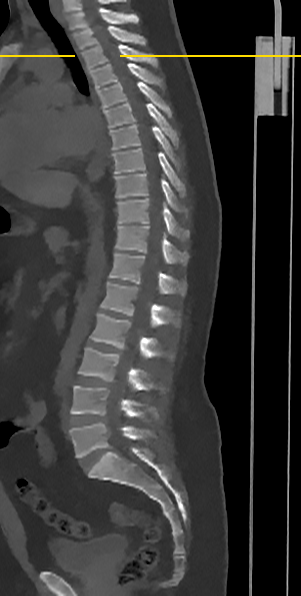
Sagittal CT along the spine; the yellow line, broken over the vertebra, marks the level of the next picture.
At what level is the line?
Level: T3.
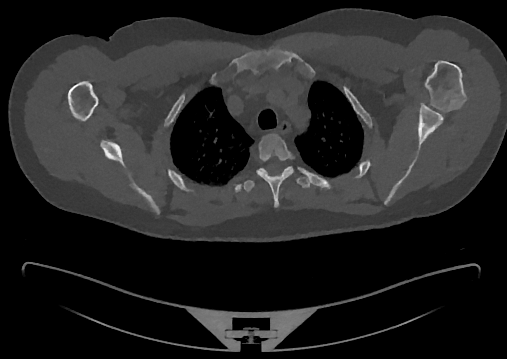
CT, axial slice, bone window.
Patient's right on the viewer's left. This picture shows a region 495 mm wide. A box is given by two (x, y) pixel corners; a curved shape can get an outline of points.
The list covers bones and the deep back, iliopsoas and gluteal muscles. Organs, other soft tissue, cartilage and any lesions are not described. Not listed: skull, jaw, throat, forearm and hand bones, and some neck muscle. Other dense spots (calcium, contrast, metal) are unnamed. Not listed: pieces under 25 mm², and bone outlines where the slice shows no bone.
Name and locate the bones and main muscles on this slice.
[{"structure": "T3", "location": "(259, 135)-(290, 161) and outline (290, 172) (292, 174) (279, 182) (279, 206) (274, 208) (273, 190) (270, 182) (260, 177) (259, 173) (264, 173) (273, 179) (279, 178) (283, 173)"}, {"structure": "part of T4", "location": "(296, 176)-(310, 188) and (244, 179)-(256, 192) and (283, 167)-(292, 172) and (259, 169)-(266, 174)"}, {"structure": "left rib 2", "location": "(343, 84)-(371, 124)"}, {"structure": "left rib 3", "location": "(358, 159)-(369, 176)"}, {"structure": "left rib 4", "location": "(300, 168)-(334, 189)"}, {"structure": "right rib 2", "location": "(166, 91)-(185, 123)"}, {"structure": "right rib 3", "location": "(167, 168)-(189, 190)"}, {"structure": "right rib 4", "location": "(233, 183)-(240, 192)"}, {"structure": "sternum", "location": "(235, 48)-(290, 72)"}, {"structure": "left humerus", "location": "(426, 60)-(465, 111)"}, {"structure": "right humerus", "location": "(67, 80)-(97, 120)"}, {"structure": "left scapula", "location": "outline (423, 103) (435, 107) (444, 118) (422, 144) (410, 174) (385, 203) (394, 185) (406, 174) (416, 157) (420, 106)"}, {"structure": "right scapula", "location": "outline (104, 139) (115, 142) (120, 147) (124, 166) (138, 188) (155, 202) (158, 212) (151, 208) (150, 202) (133, 186) (124, 169) (105, 157) (101, 146)"}, {"structure": "left paraspinal muscles", "location": "(281, 180)-(312, 204)"}, {"structure": "right paraspinal muscles", "location": "(239, 182)-(271, 206)"}]